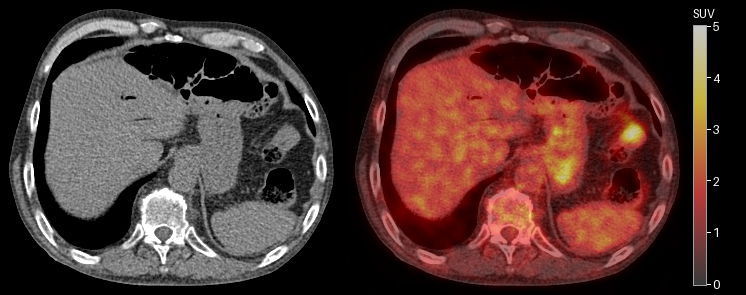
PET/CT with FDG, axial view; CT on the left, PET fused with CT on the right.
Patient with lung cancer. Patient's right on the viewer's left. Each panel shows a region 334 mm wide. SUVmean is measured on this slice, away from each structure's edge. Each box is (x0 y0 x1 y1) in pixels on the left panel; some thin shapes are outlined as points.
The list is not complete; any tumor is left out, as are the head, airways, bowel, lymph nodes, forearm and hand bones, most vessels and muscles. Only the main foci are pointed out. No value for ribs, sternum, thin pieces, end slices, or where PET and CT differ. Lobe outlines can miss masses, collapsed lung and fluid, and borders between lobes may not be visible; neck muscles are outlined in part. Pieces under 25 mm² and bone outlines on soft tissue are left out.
Level of the lung bases and upper abdomen.
The liver is at (44 57 188 217), SUVmean 2.0. The left lower lobe is at (290 88 306 109) and (309 118 314 130). Right lower lobe outline 52,70 59,72 49,85 48,121 42,147 43,184 52,203 76,221 102,221 115,209 124,193 137,185 129,224 122,237 92,249 66,240 47,217 38,197 33,148 44,88: SUVmean 0.8. Right middle lobe at outline 96,37 111,37 116,43 93,47 62,69 52,69 67,47. Spleen (210 201 296 254): SUVmean 2.1. Stomach, (180 79 249 192), SUVmean 2.1; within 1 cm of its outline or inside it: peak SUV 4.3 in this picture. The aorta is at (167 162 197 190), SUVmean 1.9. Inferior vena cava at (130 158 148 172). Left deep back muscles, (167 251 223 275), SUVmean 0.9. Right deep back muscles, (106 250 157 272), SUVmean 0.9. Vertebrae (parts of two levels), (143 188 186 246) and (155 245 168 263), SUVmean 2.2. Right ribs: (30 103 39 129) and (24 162 32 195) and (35 210 54 244) and (123 224 143 247) and (70 250 97 263). The left ribs are at (304 93 317 120) and (317 154 325 178) and (304 204 319 230) and outline 189,227 207,247 216,253 217,257 204,254 186,239 185,233 and (260 245 286 266).
There is a focus of increased uptake in the lower chest or upper abdomen, left of the midline (peak SUV 4.8 in this picture), at (280 127 292 138).